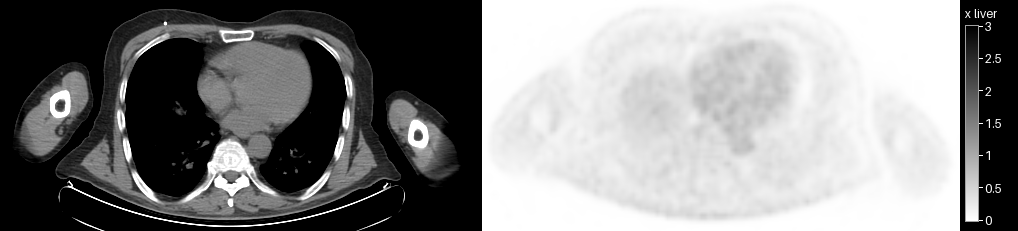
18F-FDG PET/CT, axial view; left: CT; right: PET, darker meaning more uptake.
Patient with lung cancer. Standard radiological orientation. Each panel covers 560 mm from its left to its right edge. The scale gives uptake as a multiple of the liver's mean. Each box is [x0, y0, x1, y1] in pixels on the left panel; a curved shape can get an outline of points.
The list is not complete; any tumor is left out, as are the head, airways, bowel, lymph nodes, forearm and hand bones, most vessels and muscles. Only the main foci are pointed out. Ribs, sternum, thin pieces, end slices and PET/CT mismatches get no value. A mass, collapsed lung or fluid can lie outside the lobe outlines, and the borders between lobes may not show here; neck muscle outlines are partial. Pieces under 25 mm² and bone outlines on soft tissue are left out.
Thoracic level.
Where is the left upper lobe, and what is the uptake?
At [289, 42, 345, 138]; mean uptake 0.2 times the liver's.
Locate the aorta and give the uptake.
At [248, 134, 271, 157] and [235, 82, 249, 98]; mean uptake 0.7 times the liver's.
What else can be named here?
Right lower lobe: [129, 115, 219, 196]; mean uptake 0.4 times the liver's
Left lower lobe: [261, 129, 336, 192]; mean uptake 0.3 times the liver's
Myocardium: outline 288,51 297,52 307,60 312,81 309,96 301,110 292,118 281,121 278,116 297,100 302,89 303,74 299,64 291,59 286,60 268,81 258,80 256,76 276,57; mean uptake 0.5 times the liver's
Left humerus: [408, 119, 427, 147]; mean uptake 0.1 times the liver's
Right ventricle: [217, 42, 284, 77]; mean uptake 0.6 times the liver's
Left atrium: [223, 100, 277, 132]; mean uptake 0.7 times the liver's
Right middle lobe: [126, 38, 203, 133]; mean uptake 0.4 times the liver's
Vertebrae (parts of three levels): [212, 142, 248, 171] and [237, 176, 246, 181] and [215, 177, 225, 181] and [215, 181, 248, 194] and [228, 199, 232, 205]
Right ribs: [135, 37, 162, 56] and [120, 80, 125, 101] and [117, 112, 124, 130] and [124, 140, 130, 161] and outline 209,165 216,171 209,185 199,195 181,202 182,199 206,180 and [133, 173, 157, 201]
Left ribs: [318, 40, 339, 59] and [345, 77, 352, 96] and [343, 109, 348, 128] and [335, 138, 343, 160] and outline 251,168 256,177 264,185 274,191 278,195 277,196 263,192 253,182 249,177 and [300, 173, 328, 199]
Left ventricle: [253, 60, 302, 115]; mean uptake 0.7 times the liver's
Right deep back muscles: [195, 190, 226, 210]; mean uptake 0.3 times the liver's
Left deep back muscles: [236, 190, 275, 207]; mean uptake 0.3 times the liver's
Right humerus: [50, 90, 70, 117]; mean uptake 0.2 times the liver's
Right atrium: [196, 67, 231, 112]; mean uptake 0.6 times the liver's
Sternum: [221, 30, 253, 41]